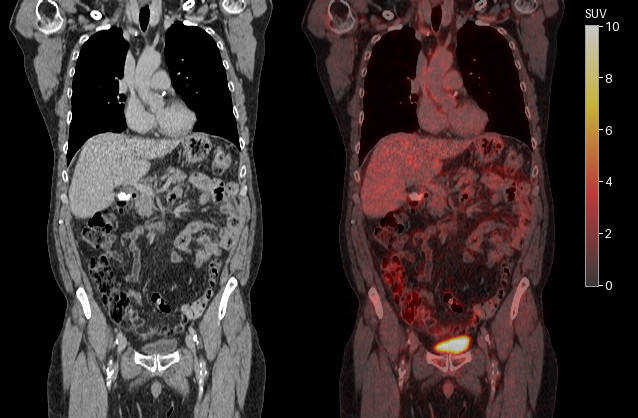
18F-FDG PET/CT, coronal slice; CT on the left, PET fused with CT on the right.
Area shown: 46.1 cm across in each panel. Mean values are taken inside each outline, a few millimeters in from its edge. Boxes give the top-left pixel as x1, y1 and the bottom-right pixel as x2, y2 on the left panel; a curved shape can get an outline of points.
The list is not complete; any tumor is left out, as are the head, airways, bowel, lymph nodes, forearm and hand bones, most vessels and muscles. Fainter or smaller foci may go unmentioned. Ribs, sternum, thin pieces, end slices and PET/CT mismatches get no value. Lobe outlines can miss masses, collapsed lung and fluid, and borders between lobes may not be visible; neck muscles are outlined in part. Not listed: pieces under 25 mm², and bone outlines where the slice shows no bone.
The plane lies in the middle of the trunk.
Urinary bladder x1=142 y1=339 x2=176 y2=355: peak over SUV 10, where the scale ends. The liver is at x1=68 y1=133 x2=180 y2=216, SUVmean about 2.1. The left lower lobe is at x1=193 y1=96 x2=239 y2=147, SUVmean about 0.3, well below the liver. Right lower lobe, x1=67 y1=111 x2=125 y2=162, SUVmean about 0.3, well below the liver. Right middle lobe x1=71 y1=90 x2=123 y2=117: SUVmean about 0.4, well below the liver. Left upper lobe x1=165 y1=22 x2=229 y2=121: SUVmean about 0.4, well below the liver. Right upper lobe, x1=71 y1=28 x2=128 y2=102, SUVmean about 0.3, well below the liver. The pancreas is at x1=134 y1=191 x2=154 y2=216 and x1=170 y1=169 x2=185 y2=183, SUVmean about 1.7, below the liver. Stomach, x1=181 y1=133 x2=211 y2=162, SUVmean about 1.6, below the liver. Left thyroid lobe x1=149 y1=0 x2=158 y2=25: SUVmean about 1.1, below the liver. Right thyroid lobe x1=130 y1=0 x2=138 y2=23: SUVmean about 1.0, below the liver. The myocardium is at outline 172,99 181,99 195,114 195,121 191,130 183,136 176,136 175,138 174,136 162,134 157,125 158,120 168,131 180,131 187,125 189,121 187,112 177,104 170,104, SUVmean about 1.1, below the liver. Left atrium at x1=164 y1=105 x2=166 y2=108. Right atrium x1=124 y1=97 x2=154 y2=132: SUVmean about 1.4, below the liver. Left ventricle x1=156 y1=105 x2=188 y2=130: SUVmean about 1.4, below the liver. Aorta, x1=135 y1=51 x2=161 y2=108, SUVmean about 1.6, below the liver. Left external iliac or femoral artery: x1=188 y1=326 x2=196 y2=340. Left femoral artery: x1=200 y1=360 x2=204 y2=368. Right external iliac or femoral artery: x1=116 y1=332 x2=121 y2=342. Right femoral artery: x1=107 y1=364 x2=110 y2=370. Left external iliac or femoral vein, x1=185 y1=334 x2=194 y2=351, SUVmean about 1.2, below the liver. The left femoral vein is at x1=195 y1=358 x2=196 y2=363. The right external iliac or femoral vein is at x1=118 y1=336 x2=126 y2=351. Portal and splenic vein at x1=132 y1=182 x2=152 y2=194 and x1=159 y1=176 x2=172 y2=190 and x1=114 y1=178 x2=121 y2=185. Pulmonary artery, x1=148 y1=71 x2=169 y2=89, SUVmean about 1.7, below the liver. Left gluteus medius at x1=232 y1=298 x2=242 y2=329. Left gluteus minimus x1=225 y1=298 x2=235 y2=331: SUVmean about 1.4. Right gluteus minimus: x1=77 y1=307 x2=81 y2=318. Left iliopsoas, x1=200 y1=289 x2=222 y2=359, SUVmean about 1.0. The right iliopsoas is at x1=89 y1=302 x2=113 y2=359, SUVmean about 1.0. Left ilium outline 231,276 235,277 236,284 227,296 225,312 218,325 218,309 226,283: SUVmean about 1.8. Left pubic bone x1=157 y1=351 x2=178 y2=372: SUVmean about 1.9. The right pubic bone is at x1=134 y1=351 x2=155 y2=372, SUVmean about 2.2. Right ilium, x1=76 y1=287 x2=91 y2=318, SUVmean about 2.2. The left clavicle is at x1=182 y1=0 x2=193 y2=10. The right clavicle is at x1=91 y1=11 x2=100 y2=20. Left humerus, x1=223 y1=0 x2=244 y2=12, SUVmean about 0.5. Right humerus, x1=35 y1=0 x2=62 y2=33, SUVmean about 0.5. Right ribs: x1=96 y1=24 x2=109 y2=31 and x1=79 y1=36 x2=86 y2=42 and x1=73 y1=51 x2=78 y2=59 and x1=70 y1=67 x2=73 y2=76 and x1=67 y1=88 x2=72 y2=96 and x1=67 y1=111 x2=70 y2=123 and x1=63 y1=142 x2=67 y2=153 and x1=62 y1=171 x2=66 y2=181. Left ribs at x1=183 y1=21 x2=196 y2=25 and x1=206 y1=28 x2=213 y2=35 and x1=216 y1=41 x2=222 y2=48 and x1=222 y1=60 x2=227 y2=68 and x1=228 y1=82 x2=233 y2=91 and x1=232 y1=107 x2=237 y2=117 and x1=239 y1=139 x2=243 y2=147 and x1=240 y1=165 x2=246 y2=175.